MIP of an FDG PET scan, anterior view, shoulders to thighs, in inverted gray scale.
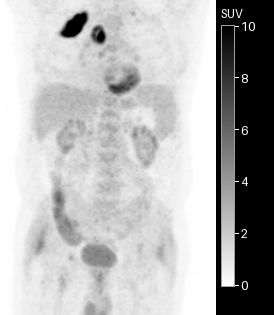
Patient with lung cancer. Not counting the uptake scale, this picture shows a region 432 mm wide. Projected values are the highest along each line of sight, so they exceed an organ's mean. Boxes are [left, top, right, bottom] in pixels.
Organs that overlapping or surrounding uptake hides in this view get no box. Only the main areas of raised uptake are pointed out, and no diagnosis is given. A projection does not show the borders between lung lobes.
Heart [76, 50, 143, 96]: peak SUV 8.2 in this picture. Liver [31, 83, 118, 149]: projected value about SUV 2.4. Spleen [128, 83, 176, 141]: projected value about SUV 2.2. Right kidney [52, 116, 88, 158]: peak SUV 4.5 in this picture. Left kidney [126, 122, 160, 168]: peak SUV 4.8 in this picture. Urinary bladder, [79, 239, 116, 272], peak SUV 5.3 in this picture.
Increased uptake in the chest, right of the midline covers [57, 10, 89, 39] (peak above SUV 10, the top of the scale). A focus of increased uptake lies in the chest, right of the midline, at [89, 23, 106, 45]; peak above SUV 10, the top of the scale. Focal uptake over the right gluteus minimus, at [36, 239, 42, 249]: peak SUV 4.9 in this picture. There is a focus of increased uptake in the chest, right of the midline (peak SUV 3.8 in this picture), at [96, 46, 107, 59].
Further areas of uptake project over the abdomen or pelvis at [52, 190, 72, 237]; peak SUV 6.2 in this picture.